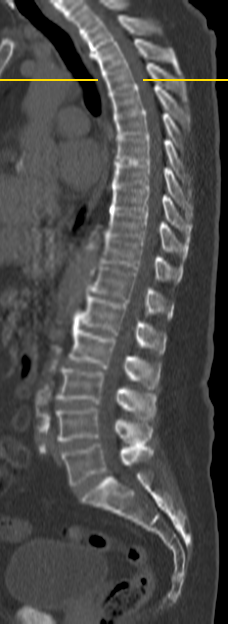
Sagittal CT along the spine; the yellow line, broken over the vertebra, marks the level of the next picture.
The line crosses the T4 vertebral body.
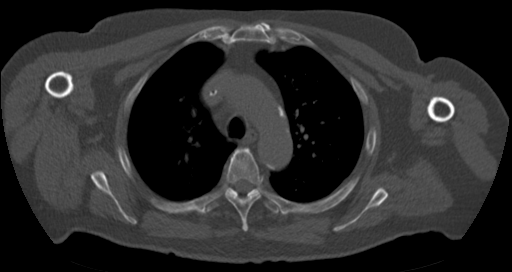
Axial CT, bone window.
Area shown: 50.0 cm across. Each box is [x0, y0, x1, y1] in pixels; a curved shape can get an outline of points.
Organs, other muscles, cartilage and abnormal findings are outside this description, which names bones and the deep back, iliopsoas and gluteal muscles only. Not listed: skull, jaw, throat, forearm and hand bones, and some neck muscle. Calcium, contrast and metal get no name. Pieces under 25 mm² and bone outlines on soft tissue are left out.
The T4 vertebra is at [228, 148, 259, 184] and outline 226,192 237,194 240,199 259,192 259,198 251,203 245,217 247,230 243,228 240,212 224,195. Part of T5 at [264, 202, 277, 211] and [208, 202, 217, 210] and [226, 188, 236, 193] and [248, 189, 257, 195]. Left 2nd rib at [297, 35, 314, 45]. The left 3rd rib is at [351, 77, 367, 104]. The left 4th rib is at [366, 129, 374, 154]. Left 5th rib at outline 357,177 344,198 316,213 282,212 264,192 292,203 308,205 333,196. The right 2nd rib is at [184, 31, 205, 44]. The right 3rd rib is at [124, 74, 146, 110]. Right 4th rib at [120, 148, 131, 178]. Right 5th rib: [152, 191, 219, 211]. Sternum: [222, 23, 275, 43]. Left humerus at [427, 96, 454, 122]. The right humerus is at [45, 71, 73, 97]. Left scapula at outline 379,187 382,187 387,193 386,198 380,204 368,208 356,220 343,228 335,229 335,227 356,217. Right scapula at outline 97,170 104,173 109,188 120,207 135,222 127,220 114,200 96,186 91,175. The left deep back muscles are at [251, 205, 282, 228]. Right deep back muscles: [203, 205, 237, 228].